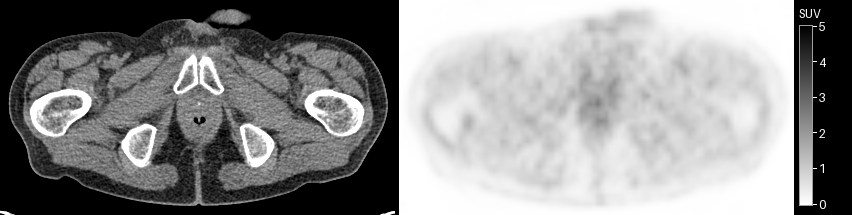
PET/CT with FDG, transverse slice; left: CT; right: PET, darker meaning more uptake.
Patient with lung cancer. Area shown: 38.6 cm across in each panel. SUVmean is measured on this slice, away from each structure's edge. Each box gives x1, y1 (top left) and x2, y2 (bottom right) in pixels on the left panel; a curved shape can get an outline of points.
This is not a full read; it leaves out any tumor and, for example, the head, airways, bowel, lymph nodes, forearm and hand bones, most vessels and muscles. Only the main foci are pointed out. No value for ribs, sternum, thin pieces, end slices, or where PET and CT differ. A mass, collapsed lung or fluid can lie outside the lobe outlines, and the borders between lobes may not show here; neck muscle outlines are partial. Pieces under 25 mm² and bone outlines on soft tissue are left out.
Pelvis.
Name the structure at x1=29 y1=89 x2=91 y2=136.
Right femur, SUVmean about 0.5.
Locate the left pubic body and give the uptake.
At x1=200 y1=54 x2=223 y2=95; SUVmean about 1.5.
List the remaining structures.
Right gluteus maximus: x1=47 y1=140 x2=176 y2=188; SUVmean about 0.7
Right iliopsoas: x1=72 y1=66 x2=97 y2=87; SUVmean about 1.0
Left iliopsoas: x1=301 y1=69 x2=323 y2=88; SUVmean about 1.1
Right ischium: x1=121 y1=123 x2=156 y2=167; SUVmean about 0.9
Left ischium: x1=240 y1=123 x2=274 y2=165; SUVmean about 1.0
Left gluteus maximus: x1=221 y1=139 x2=350 y2=188; SUVmean about 0.7
Right pubic body: x1=174 y1=54 x2=197 y2=95; SUVmean about 1.7
Left femur: x1=304 y1=89 x2=364 y2=136; SUVmean about 0.5